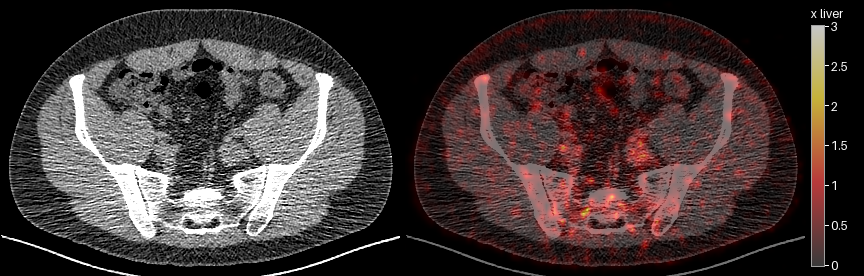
PET/CT with FDG, transverse slice; left: CT; right: fused PET/CT.
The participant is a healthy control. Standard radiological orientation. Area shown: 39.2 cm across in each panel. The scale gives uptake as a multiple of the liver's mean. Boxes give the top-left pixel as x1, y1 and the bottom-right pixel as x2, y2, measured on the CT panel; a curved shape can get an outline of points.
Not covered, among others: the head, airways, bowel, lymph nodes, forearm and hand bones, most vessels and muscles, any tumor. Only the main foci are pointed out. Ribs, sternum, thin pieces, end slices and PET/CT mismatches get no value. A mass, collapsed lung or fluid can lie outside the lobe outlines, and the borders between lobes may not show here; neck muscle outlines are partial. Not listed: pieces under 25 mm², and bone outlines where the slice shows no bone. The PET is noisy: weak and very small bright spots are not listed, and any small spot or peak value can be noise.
Pelvic level.
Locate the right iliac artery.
At x1=156 y1=131 x2=168 y2=142.
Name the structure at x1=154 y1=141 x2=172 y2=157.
Right iliac vein.
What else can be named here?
Left deep back muscles: x1=217 y1=231 x2=239 y2=244
Left iliac artery: x1=231 y1=128 x2=241 y2=136
Right gluteus minimus: x1=59 y1=92 x2=88 y2=154; mean uptake 0.2 times the liver's
Right iliopsoas: x1=85 y1=97 x2=153 y2=162; mean uptake 0.2 times the liver's
Left gluteus maximus: x1=268 y1=206 x2=324 y2=236; mean uptake 0.1 times the liver's
Left iliopsoas: x1=242 y1=83 x2=321 y2=160; mean uptake 0.2 times the liver's
Left gluteus minimus: x1=330 y1=92 x2=338 y2=139
Left ilium: outline 316,74 333,78 327,95 324,137 285,181 265,227 256,236 249,236 246,225 262,197 266,169 269,165 289,163 316,131 322,99; mean uptake 0.4 times the liver's
Right gluteus maximus: x1=71 y1=201 x2=133 y2=237; mean uptake 0.1 times the liver's
Left gluteus medius: x1=282 y1=97 x2=362 y2=207; mean uptake 0.2 times the liver's
Right ilium: outline 74,75 84,75 81,96 87,133 109,158 136,168 133,171 136,185 155,229 150,239 142,236 129,217 128,205 116,178 77,139 76,108 69,87 69,80; mean uptake 0.5 times the liver's
Sacrum: x1=136 y1=166 x2=265 y2=233; mean uptake 0.6 times the liver's
Right deep back muscles: x1=163 y1=231 x2=201 y2=245; mean uptake 0.4 times the liver's
Right gluteus medius: outline 46,104 56,106 56,130 65,145 74,154 90,161 121,192 124,200 121,208 109,210 88,197 62,190 49,179 42,165 37,131 37,120; mean uptake 0.2 times the liver's
Left iliac vein: x1=220 y1=141 x2=247 y2=162; mean uptake 1.0 times the liver's